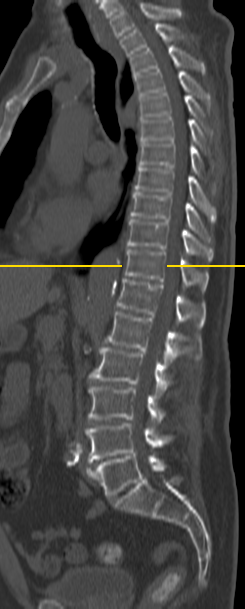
The yellow line on this side view shows where the following axial slice lies.
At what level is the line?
The line crosses the T11 vertebral body.
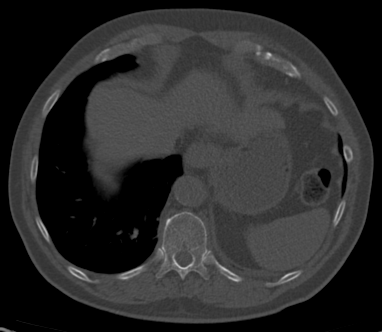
Axial CT, bone window.
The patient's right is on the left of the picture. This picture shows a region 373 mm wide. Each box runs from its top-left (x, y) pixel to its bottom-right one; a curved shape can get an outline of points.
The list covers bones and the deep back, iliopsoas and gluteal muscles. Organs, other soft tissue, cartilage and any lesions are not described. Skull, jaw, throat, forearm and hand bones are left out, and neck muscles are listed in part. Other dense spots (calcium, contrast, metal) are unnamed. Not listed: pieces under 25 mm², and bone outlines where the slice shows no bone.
| Structure | Location |
|---|---|
| T11 vertebra | (157, 211) to (208, 278) |
| left 6th rib | (288, 65) to (299, 75) |
| left 7th rib | (324, 96) to (337, 115) |
| left 8th rib | (343, 145) to (351, 161) |
| left 9th rib | (334, 199) to (345, 224) |
| left 10th rib | (266, 270) to (302, 286) |
| left 11th rib | (207, 253) to (242, 281) |
| right 7th rib | (43, 89) to (59, 113) |
| right 8th rib | (30, 156) to (37, 179) |
| right 9th rib | (35, 217) to (48, 241) |
| right 10th rib | (67, 267) to (91, 281) |
| right 11th rib | (117, 267) to (144, 278) and (156, 249) to (162, 259) |
| left deep back muscles | (187, 276) to (259, 304) |
| right deep back muscles | (109, 274) to (177, 299) |